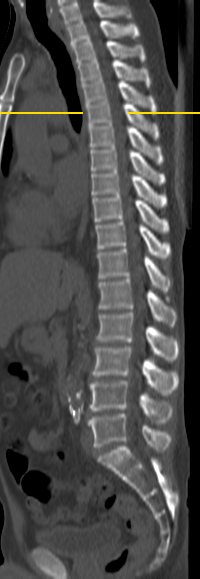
Sagittal CT along the spine; the yellow line, broken over the vertebra, marks the level of the next picture.
The line runs through the body of T6.
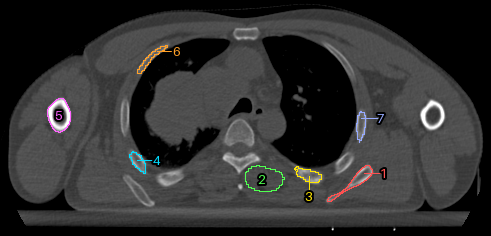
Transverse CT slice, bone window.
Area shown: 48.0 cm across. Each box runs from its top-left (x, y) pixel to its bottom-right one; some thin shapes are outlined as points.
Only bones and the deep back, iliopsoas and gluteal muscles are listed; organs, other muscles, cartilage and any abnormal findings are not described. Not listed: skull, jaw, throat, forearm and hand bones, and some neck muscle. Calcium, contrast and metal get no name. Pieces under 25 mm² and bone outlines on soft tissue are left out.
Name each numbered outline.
1: left scapula
2: left paraspinal muscles
3: left rib 6
4: right rib 5
5: right humerus
6: right rib 3
7: left rib 4
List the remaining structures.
T6: (225, 118) to (253, 145) and (222, 154) to (259, 171)
Left rib 3: (325, 43) to (353, 79)
Left rib 5: (334, 152) to (353, 173)
Right rib 4: (120, 100) to (128, 136)
Right rib 6: (157, 169) to (184, 185)
Sternum: (233, 27) to (258, 39)
Left humerus: (420, 99) to (445, 130)
Right scapula: outline (126, 175) (144, 190) (152, 201) (152, 205) (143, 204) (135, 196) (124, 179)
Right paraspinal muscles: (196, 163) to (235, 191)